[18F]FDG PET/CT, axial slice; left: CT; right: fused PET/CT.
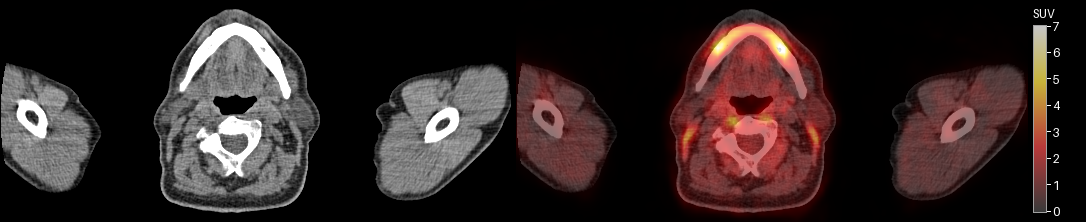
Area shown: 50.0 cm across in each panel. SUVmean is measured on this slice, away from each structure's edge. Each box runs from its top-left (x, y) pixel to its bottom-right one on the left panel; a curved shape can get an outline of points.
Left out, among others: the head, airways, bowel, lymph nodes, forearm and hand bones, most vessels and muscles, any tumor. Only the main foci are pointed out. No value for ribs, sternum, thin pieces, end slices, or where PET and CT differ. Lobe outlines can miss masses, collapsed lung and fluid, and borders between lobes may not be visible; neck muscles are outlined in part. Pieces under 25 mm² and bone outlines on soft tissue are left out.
Level of the upper cervical spine.
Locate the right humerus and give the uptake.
At (16, 99) to (46, 137); SUVmean 0.9.
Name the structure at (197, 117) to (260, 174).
Cervical vertebra, SUVmean 2.0.
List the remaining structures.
Left humerus: (425, 106) to (459, 142); SUVmean 1.0
An area of increased uptake lies at the level of the upper neck, over 4 cm in front of the spine, near the midline, covering (194, 26) to (275, 62); peak above SUV 7, the top of the scale. There is a focus of increased uptake at the level of the upper neck, right of the midline, next to the spine (peak SUV 4.7 in this picture), at (209, 114) to (223, 128). There is a focus of increased uptake at the level of the upper neck, far right of the midline (peak SUV 4.3 in this picture), at (167, 128) to (177, 148). Focal uptake at the level of the upper neck, left of the midline, next to the spine, at (242, 113) to (256, 120): peak SUV 4.0 in this picture. There is a focus of increased uptake at the level of the upper neck, far left of the midline (peak SUV 3.9 in this picture), at (292, 127) to (302, 144). At the edge of a vertebra, degenerative change or muscle can take up FDG; infection, inflammation or a tumor can look the same.